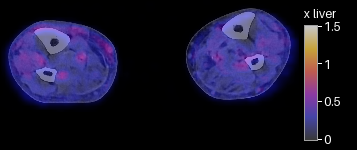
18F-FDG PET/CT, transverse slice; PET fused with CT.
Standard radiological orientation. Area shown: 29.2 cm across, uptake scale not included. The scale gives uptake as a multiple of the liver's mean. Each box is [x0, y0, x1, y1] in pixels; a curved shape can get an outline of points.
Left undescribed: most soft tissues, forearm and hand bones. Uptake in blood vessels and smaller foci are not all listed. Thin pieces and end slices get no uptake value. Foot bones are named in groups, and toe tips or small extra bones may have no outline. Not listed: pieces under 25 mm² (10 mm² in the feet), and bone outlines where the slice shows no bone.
Lower legs.
Structures:
Left fibula: [245, 53, 263, 69]
Right fibula: [37, 67, 56, 82]
Left tibia: [222, 12, 254, 39]; mean uptake 0.2 times the liver's
Right tibia: [35, 27, 69, 54]; mean uptake 0.2 times the liver's